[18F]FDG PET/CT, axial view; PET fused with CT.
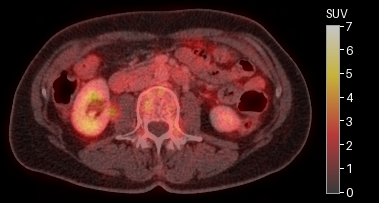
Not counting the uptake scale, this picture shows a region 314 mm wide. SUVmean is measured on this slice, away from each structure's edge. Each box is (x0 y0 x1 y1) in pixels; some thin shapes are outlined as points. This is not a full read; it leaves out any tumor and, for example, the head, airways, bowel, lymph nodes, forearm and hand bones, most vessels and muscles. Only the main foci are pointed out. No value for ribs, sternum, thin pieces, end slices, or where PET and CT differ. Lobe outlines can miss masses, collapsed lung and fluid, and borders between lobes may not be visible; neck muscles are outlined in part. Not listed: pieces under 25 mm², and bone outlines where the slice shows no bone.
Abdominal level.
Outlined structures:
Left kidney: (209 106 239 131)
Right kidney: (71 78 110 134); SUVmean 3.2
Pancreas: (128 64 152 76)
Aorta: (154 66 168 82)
Inferior vena cava: (129 73 152 89)
Left deep back muscles: (165 143 232 180); SUVmean 0.8
Right deep back muscles: (83 144 153 179); SUVmean 0.8
Left psoas: (182 92 199 129); SUVmean 1.2
Right psoas: (116 95 132 129); SUVmean 1.1
Vertebrae (parts of two levels): outline 156,86 175,93 179,107 178,128 186,135 201,139 186,139 179,148 170,137 166,137 161,141 158,153 156,141 150,137 145,137 138,145 130,139 117,139 117,135 136,128 139,95 and (142 141 147 146); SUVmean 2.5